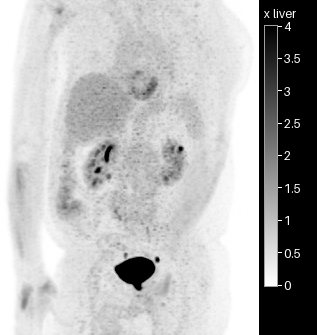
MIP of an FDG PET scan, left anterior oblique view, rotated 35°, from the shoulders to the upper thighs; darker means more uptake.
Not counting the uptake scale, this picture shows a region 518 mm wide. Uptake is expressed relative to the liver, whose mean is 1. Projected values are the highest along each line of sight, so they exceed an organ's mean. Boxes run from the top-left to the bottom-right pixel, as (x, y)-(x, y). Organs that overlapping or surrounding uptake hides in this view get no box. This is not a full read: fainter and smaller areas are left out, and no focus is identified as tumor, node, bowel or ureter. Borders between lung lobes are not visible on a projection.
Visible uptake, head to foot:
- Heart: (97, 58)-(159, 104); peak uptake 3.0 times the liver's mean
- Liver: (62, 69)-(137, 143); projected value about 1.3 x the liver's mean
- Spleen: (163, 84)-(204, 140); projected value about 0.9 x the liver's mean
- Left kidney: (154, 131)-(189, 188); peak above 4 times the liver's mean, the top of the scale
- Right kidney: (79, 129)-(121, 191); peak above 4 times the liver's mean, the top of the scale
- Urinary bladder: (109, 255)-(160, 291); peak above 4 times the liver's mean, the top of the scale
Focal uptake in or next to an arm or hand, at (55, 7)-(62, 14): peak uptake 1.9 times the liver's mean.